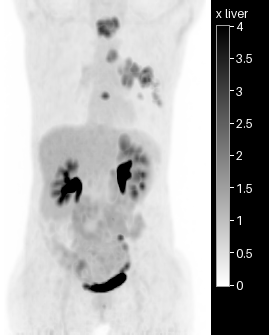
FDG PET of the trunk, maximum intensity projection, seen from the front, shoulders to thighs, in inverted gray scale.
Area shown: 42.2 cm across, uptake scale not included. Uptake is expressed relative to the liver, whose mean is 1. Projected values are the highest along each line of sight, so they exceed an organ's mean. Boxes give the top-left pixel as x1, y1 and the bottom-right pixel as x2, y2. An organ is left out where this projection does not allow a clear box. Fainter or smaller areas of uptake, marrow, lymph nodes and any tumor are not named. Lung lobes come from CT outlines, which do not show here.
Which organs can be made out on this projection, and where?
[{"structure": "heart", "location": "x1=84 y1=79 x2=139 y2=128", "uptake": "peak uptake 0.8 times the liver's mean"}, {"structure": "liver", "location": "x1=36 y1=122 x2=142 y2=228", "uptake": "projected value about 1.0 x the liver's mean"}, {"structure": "left kidney", "location": "x1=115 y1=142 x2=151 y2=205", "uptake": "peak above 4 times the liver's mean, the top of the scale"}, {"structure": "right kidney", "location": "x1=44 y1=157 x2=80 y2=213", "uptake": "peak above 4 times the liver's mean, the top of the scale"}, {"structure": "urinary bladder", "location": "x1=82 y1=262 x2=129 y2=293", "uptake": "peak above 4 times the liver's mean, the top of the scale"}]
Focal uptake in the chest, near the midline, at x1=96 y1=17 x2=120 y2=38: peak uptake 3.1 times the liver's mean. An area of increased uptake lies in the left lung field, in or next to the left upper lobe, covering x1=120 y1=59 x2=153 y2=88; peak uptake 2.9 times the liver's mean. Focal uptake over the spine, at x1=101 y1=92 x2=109 y2=98: peak uptake 2.8 times the liver's mean. Focal uptake over the spleen, at x1=121 y1=145 x2=128 y2=150: peak uptake 2.4 times the liver's mean. There is a focus of increased uptake in the chest, left of the midline (peak uptake 2.0 times the liver's mean), at x1=105 y1=49 x2=117 y2=63.
Further areas of uptake project over the abdomen or pelvis at x1=117 y1=234 x2=123 y2=240; peak uptake 2.9 times the liver's mean.